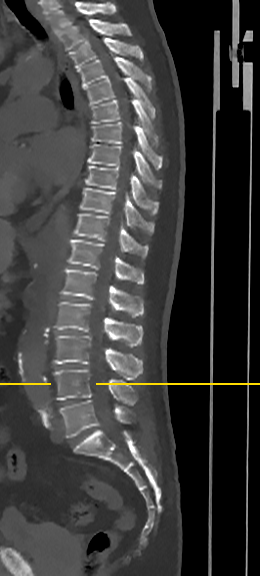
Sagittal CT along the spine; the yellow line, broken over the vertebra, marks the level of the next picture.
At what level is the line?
Level: L4.
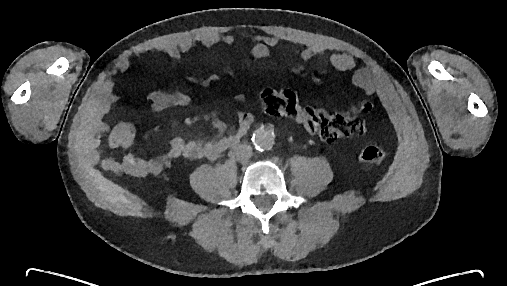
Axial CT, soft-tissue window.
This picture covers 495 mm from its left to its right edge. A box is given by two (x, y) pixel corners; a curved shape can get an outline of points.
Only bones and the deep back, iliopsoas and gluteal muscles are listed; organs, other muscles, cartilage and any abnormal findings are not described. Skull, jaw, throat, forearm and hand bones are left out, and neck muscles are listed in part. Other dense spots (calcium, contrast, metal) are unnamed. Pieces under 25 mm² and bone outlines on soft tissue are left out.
L4 vertebra at outline (265, 161) (278, 167) (287, 191) (300, 201) (269, 218) (268, 234) (264, 234) (257, 217) (244, 213) (238, 205) (230, 208) (222, 203) (238, 197) (247, 167). The left deep back muscles are at (272, 207)-(336, 257). Right deep back muscles at (194, 212)-(260, 261). Left psoas: (289, 158)-(328, 194). The right psoas is at (194, 159)-(237, 200).